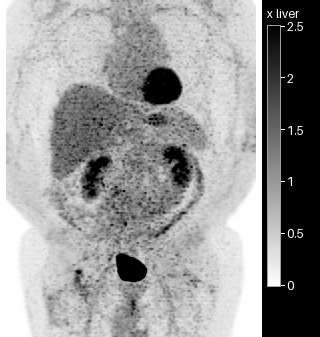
FDG PET maximum intensity projection (MIP), seen from the front, from the shoulders to the upper thighs; darker means more uptake.
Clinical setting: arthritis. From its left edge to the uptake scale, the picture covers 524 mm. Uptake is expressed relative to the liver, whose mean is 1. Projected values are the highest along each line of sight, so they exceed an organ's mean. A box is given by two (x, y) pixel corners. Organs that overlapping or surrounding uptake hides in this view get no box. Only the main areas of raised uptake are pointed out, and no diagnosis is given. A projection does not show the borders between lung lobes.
| Structure | Location | Uptake |
|---|---|---|
| heart | (105, 56)-(183, 105) | peak above 2.5 times the liver's mean, the top of the scale |
| liver | (47, 82)-(145, 184) | projected value about 1.4 x the liver's mean |
| spleen | (153, 99)-(210, 154) | projected value about 1.0 x the liver's mean |
| left kidney | (156, 139)-(195, 197) | peak above 2.5 times the liver's mean, the top of the scale |
| right kidney | (78, 150)-(113, 205) | peak above 2.5 times the liver's mean, the top of the scale |
| urinary bladder | (114, 251)-(149, 291) | peak above 2.5 times the liver's mean, the top of the scale |
Further areas of uptake project over the abdomen or pelvis at (75, 269)-(81, 274); peak above 2.5 times the liver's mean, the top of the scale.